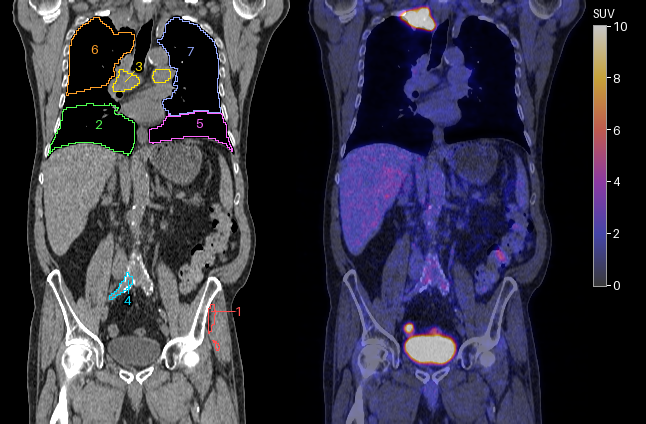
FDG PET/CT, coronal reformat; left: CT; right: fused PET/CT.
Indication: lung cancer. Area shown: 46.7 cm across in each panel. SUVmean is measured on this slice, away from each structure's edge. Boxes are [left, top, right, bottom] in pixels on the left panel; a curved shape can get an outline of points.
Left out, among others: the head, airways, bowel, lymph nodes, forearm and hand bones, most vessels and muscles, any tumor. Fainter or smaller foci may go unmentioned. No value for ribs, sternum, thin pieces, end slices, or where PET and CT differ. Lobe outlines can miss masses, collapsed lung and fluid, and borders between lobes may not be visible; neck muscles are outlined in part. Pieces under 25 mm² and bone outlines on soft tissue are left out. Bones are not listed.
The plane lies in the middle of the trunk.
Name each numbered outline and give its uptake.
1: left gluteus minimus, SUVmean 0.6
2: right lower lobe, SUVmean 0.4, well below the liver
3: pulmonary artery, SUVmean 1.6, below the liver
4: right iliac artery, SUVmean 2.4, similar to the liver
5: left lower lobe, SUVmean 0.2, well below the liver
6: right upper lobe, SUVmean 0.4, well below the liver
7: left upper lobe, SUVmean 0.4, well below the liver
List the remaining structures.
Left adrenal gland: [155, 176, 169, 198]
Right adrenal gland: [107, 173, 115, 190] and [102, 195, 104, 198]
Urinary bladder: [107, 336, 159, 365]; peak above SUV 10, the top of the scale
Liver: [43, 144, 115, 254]; SUVmean 2.4
Right middle lobe: [63, 86, 111, 108]; SUVmean 0.3, well below the liver
Pancreas: [184, 195, 202, 205]
Spleen: [218, 154, 232, 209] and [185, 139, 195, 142]; SUVmean 1.8, below the liver
Stomach: [149, 143, 201, 183]; SUVmean 0.9, well below the liver
Right thyroid lobe: [138, 11, 142, 18]
Left atrium: [125, 92, 162, 121]; SUVmean 1.6, below the liver
Aorta: [127, 156, 148, 234] and [148, 49, 167, 63] and [128, 253, 140, 273]; SUVmean 2.0, below the liver
Left common iliac artery: [133, 266, 151, 294]; SUVmean 2.5, similar to the liver
Left iliac artery: [158, 308, 165, 320]
Left external iliac vein: [160, 323, 167, 335]
Right iliac vein: [101, 306, 108, 320]
Right common iliac vein: [115, 272, 120, 279]
Inferior vena cava: [113, 250, 125, 269] and [107, 193, 110, 202]; SUVmean 1.8, below the liver
Portal and splenic vein: [176, 193, 184, 198]
Left gluteus medius: [210, 295, 228, 346]; SUVmean 0.9
Right gluteus medius: [39, 285, 54, 354]; SUVmean 0.8
Right gluteus minimus: [52, 298, 63, 348]; SUVmean 0.7
Left iliopsoas: [157, 265, 204, 335] and [193, 360, 211, 393]; SUVmean 0.9
Right iliopsoas: [63, 236, 111, 331] and [69, 386, 71, 389]; SUVmean 1.0
On PET there is increased uptake at [107, 323, 160, 363], in or next to the urinary bladder (peak above SUV 10, the top of the scale).
Increased uptake in the chest, right of the midline, next to the right upper lobe covers [102, 6, 140, 31] (peak above SUV 10, the top of the scale).
There is increased uptake outside the named organs at [201, 250, 207, 260] (peak SUV 5.0 in this picture).